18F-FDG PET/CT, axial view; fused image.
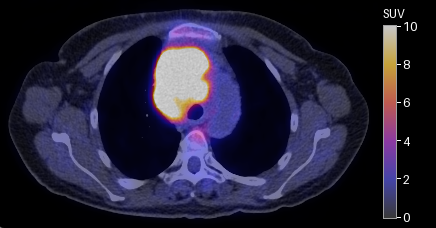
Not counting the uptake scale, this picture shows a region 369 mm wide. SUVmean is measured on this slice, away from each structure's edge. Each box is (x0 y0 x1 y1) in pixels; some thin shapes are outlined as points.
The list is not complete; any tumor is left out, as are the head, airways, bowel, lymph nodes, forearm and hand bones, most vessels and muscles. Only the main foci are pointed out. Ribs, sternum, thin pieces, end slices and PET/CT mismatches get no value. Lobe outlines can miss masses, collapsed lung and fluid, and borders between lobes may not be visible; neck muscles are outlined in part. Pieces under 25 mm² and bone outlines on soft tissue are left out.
Chest.
Left lower lobe at (228 168 251 175). Left upper lobe, (212 48 290 173), SUVmean about 0.4. Right upper lobe, (98 37 179 178), SUVmean about 0.4. Aorta, (208 80 239 136), SUVmean about 1.7. The left deep back muscles are at (198 179 227 196), SUVmean about 1.5. Right deep back muscles, (158 181 190 198), SUVmean about 1.2. Left scapula: outline 323,128 327,128 329,133 317,141 311,159 289,179 278,197 265,197 276,191 307,160 313,148 315,133. Right scapula: outline 55,132 65,133 69,138 72,155 76,161 109,191 122,198 111,199 95,179 76,165 68,147 63,142 53,139 52,134. Sternum at (169 23 218 40). Vertebrae (parts of two levels) (181 130 207 153) and outline 186,153 200,154 205,166 217,171 224,181 218,183 210,176 203,176 194,183 187,178 166,183 166,174 180,169: SUVmean about 2.9. Right ribs at (104 51 120 75) and (91 110 97 127) and (98 151 110 167) and (171 155 179 166) and (118 179 144 187). Left ribs at (266 60 279 81) and (291 114 296 130) and (278 153 290 169) and outline 208,153 229,172 243,177 257,177 264,181 259,184 248,184 235,181 233,178 226,178 219,169 207,162.
Increased uptake in the chest, near the midline, next to the right upper lobe covers (150 42 213 123) (peak over SUV 10, where the scale ends).